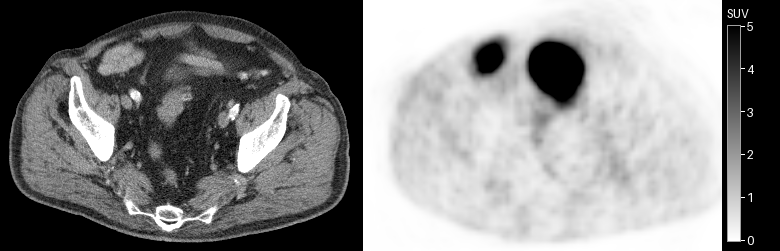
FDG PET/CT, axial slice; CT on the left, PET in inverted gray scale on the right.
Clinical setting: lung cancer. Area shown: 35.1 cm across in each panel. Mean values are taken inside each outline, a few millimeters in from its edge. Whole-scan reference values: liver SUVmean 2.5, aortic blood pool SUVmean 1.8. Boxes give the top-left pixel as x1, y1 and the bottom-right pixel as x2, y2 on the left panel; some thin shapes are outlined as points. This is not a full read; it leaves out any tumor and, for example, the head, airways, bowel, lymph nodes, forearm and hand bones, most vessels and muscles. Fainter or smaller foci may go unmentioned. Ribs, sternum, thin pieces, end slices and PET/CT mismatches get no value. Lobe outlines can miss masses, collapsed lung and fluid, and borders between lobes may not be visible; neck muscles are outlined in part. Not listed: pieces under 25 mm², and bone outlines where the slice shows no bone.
Pelvis.
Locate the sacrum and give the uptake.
Outline 126,200 148,214 153,214 159,206 173,206 181,209 182,215 188,219 214,206 214,211 208,222 186,219 179,227 166,230 150,215 129,213; SUVmean 0.8.
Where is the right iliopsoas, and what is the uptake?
Outline 68,63 79,66 100,91 116,97 117,113 111,121 103,119 88,104 82,83 66,70; SUVmean 0.9.
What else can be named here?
Right external iliac vein: x1=122 y1=94 x2=131 y2=108
Right gluteus minimus: outline 57,79 64,83 68,118 79,129 90,151 77,147 52,116 51,86; SUVmean 1.0
Right ilium: x1=69 y1=77 x2=113 y2=161; SUVmean 1.0
Left gluteus medius: x1=255 y1=112 x2=335 y2=188; SUVmean 0.8
Right external iliac artery: x1=129 y1=89 x2=139 y2=99
Right gluteus maximus: outline 26,149 48,165 110,192 121,203 127,216 114,219 90,205 49,195 35,187 26,178 23,168; SUVmean 0.6
Urinary bladder: x1=167 y1=68 x2=182 y2=79
Left external iliac vein: x1=219 y1=111 x2=230 y2=127
Left external iliac artery: x1=229 y1=103 x2=239 y2=119
Left ilium: x1=239 y1=95 x2=288 y2=171; SUVmean 1.0
Right gluteus medius: x1=25 y1=86 x2=88 y2=170; SUVmean 0.9
Left iliopsoas: outline 289,80 298,83 298,90 279,94 264,121 250,130 239,130 237,117 240,111; SUVmean 0.8
Left gluteus maximus: x1=215 y1=183 x2=327 y2=227; SUVmean 0.6
Left gluteus minimus: outline 300,103 313,109 304,136 279,161 268,164 266,157 285,139 291,128 292,109; SUVmean 0.6
Increased uptake in or close to the urinary bladder lies at x1=165 y1=41 x2=221 y2=104; peak above SUV 5, the top of the scale.
There is also increased uptake at x1=112 y1=42 x2=140 y2=73 (peak above SUV 5, the top of the scale).